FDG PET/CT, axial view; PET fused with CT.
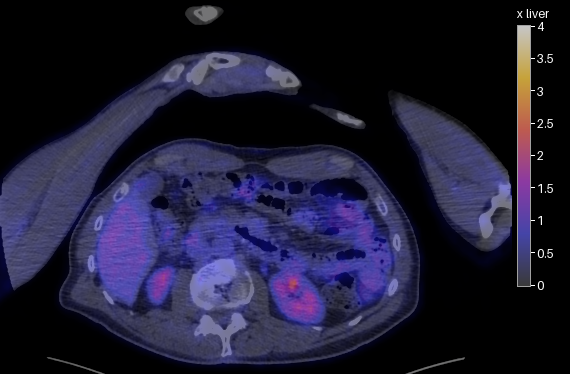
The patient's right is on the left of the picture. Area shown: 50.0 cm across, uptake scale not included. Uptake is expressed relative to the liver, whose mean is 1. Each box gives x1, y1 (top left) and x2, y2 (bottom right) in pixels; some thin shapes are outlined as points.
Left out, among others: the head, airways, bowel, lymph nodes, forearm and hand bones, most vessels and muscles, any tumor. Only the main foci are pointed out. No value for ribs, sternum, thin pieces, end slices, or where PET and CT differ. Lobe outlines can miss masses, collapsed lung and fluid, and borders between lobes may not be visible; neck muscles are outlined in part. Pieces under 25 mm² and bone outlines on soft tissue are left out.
The slice passes through the abdomen.
Gallbladder x1=133 y1=171 x2=163 y2=199: mean uptake 0.6 times the liver's. Left kidney x1=270 y1=271 x2=326 y2=322: mean uptake 1.3 times the liver's. Right kidney x1=146 y1=268 x2=174 y2=305: mean uptake 1.3 times the liver's. Liver x1=96 y1=188 x2=158 y2=303: here 1.0 times the whole liver's mean. Pancreas at x1=219 y1=211 x2=232 y2=219. The aorta is at x1=212 y1=235 x2=234 y2=256, mean uptake 0.8 times the liver's. The inferior vena cava is at x1=186 y1=238 x2=208 y2=257, mean uptake 0.8 times the liver's. Left deep back muscles x1=234 y1=323 x2=307 y2=355: mean uptake 0.2 times the liver's. Right deep back muscles x1=138 y1=321 x2=220 y2=355: mean uptake 0.2 times the liver's. The left psoas is at x1=252 y1=276 x2=267 y2=311, mean uptake 0.2 times the liver's. Right psoas, x1=172 y1=272 x2=193 y2=315, mean uptake 0.3 times the liver's. Left humerus x1=479 y1=184 x2=511 y2=237: mean uptake 0.3 times the liver's. Vertebrae (parts of two levels) x1=191 y1=259 x2=234 y2=307 and x1=244 y1=286 x2=253 y2=302 and x1=232 y1=313 x2=245 y2=326 and x1=195 y1=316 x2=213 y2=334 and outline 234,322 239,324 239,328 228,336 230,354 223,355 221,354 223,352 221,336 217,332 208,331 208,329 211,324 214,324 225,330: mean uptake 0.7 times the liver's. Right ribs at x1=114 y1=184 x2=126 y2=200 and x1=95 y1=216 x2=102 y2=229 and x1=87 y1=256 x2=93 y2=271 and x1=103 y1=292 x2=113 y2=303. Left ribs at x1=375 y1=196 x2=387 y2=214 and x1=394 y1=235 x2=399 y2=249 and x1=389 y1=279 x2=396 y2=294 and x1=349 y1=316 x2=360 y2=325.
Increased uptake in or close to the left kidney lies at x1=290 y1=280 x2=295 y2=286; peak uptake 2.3 times the liver's mean.